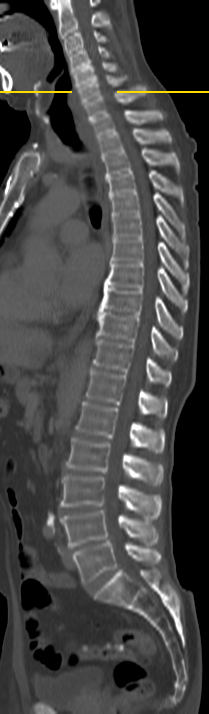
The yellow line on this side view shows where the following axial slice lies.
The line runs through the body of C6.
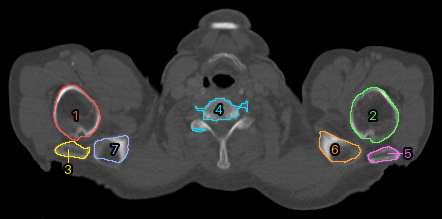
Transverse CT slice, bone window.
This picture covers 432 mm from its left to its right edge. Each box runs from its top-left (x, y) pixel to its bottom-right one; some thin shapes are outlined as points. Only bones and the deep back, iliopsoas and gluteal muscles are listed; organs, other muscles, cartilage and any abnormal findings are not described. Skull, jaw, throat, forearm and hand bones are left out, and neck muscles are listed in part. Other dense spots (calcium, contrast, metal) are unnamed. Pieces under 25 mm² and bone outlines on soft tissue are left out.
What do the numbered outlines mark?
1: right humerus
2: left humerus
3: right scapula
4: C6 vertebra
5: left scapula
6: left clavicle
7: right clavicle
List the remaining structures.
Part of C7: outline (245, 117) (251, 118) (253, 122) (248, 127) (235, 128) (228, 135) (224, 143) (228, 167) (218, 167) (217, 161) (220, 159) (218, 138) (225, 137) (232, 126) and (191, 120) to (210, 130)
Left deep back muscles (part): (230, 135) to (258, 165)
Right deep back muscles (part): (184, 136) to (213, 162)